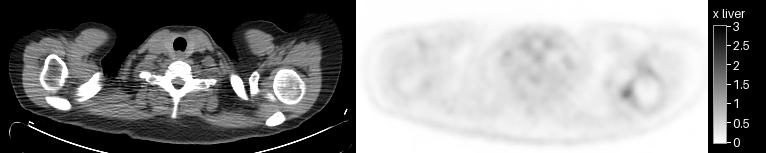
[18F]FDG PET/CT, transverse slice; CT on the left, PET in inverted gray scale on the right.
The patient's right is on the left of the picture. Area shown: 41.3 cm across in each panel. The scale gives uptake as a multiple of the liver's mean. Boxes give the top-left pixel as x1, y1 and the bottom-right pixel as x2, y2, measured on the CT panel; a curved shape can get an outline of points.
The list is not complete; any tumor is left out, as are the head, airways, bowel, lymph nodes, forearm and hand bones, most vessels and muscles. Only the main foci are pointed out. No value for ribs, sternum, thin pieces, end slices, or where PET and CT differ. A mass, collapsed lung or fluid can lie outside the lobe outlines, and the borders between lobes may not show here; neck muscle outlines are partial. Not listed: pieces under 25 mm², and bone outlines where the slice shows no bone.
Lower neck and top of the chest.
[{"structure": "left thyroid lobe", "location": "x1=186 y1=38 x2=194 y2=55"}, {"structure": "right thyroid lobe", "location": "x1=165 y1=35 x2=177 y2=55"}, {"structure": "left deep back muscles", "location": "x1=181 y1=92 x2=202 y2=114", "uptake": "mean uptake 0.4 times the liver's"}, {"structure": "right deep back muscles", "location": "x1=149 y1=89 x2=170 y2=111", "uptake": "mean uptake 0.4 times the liver's"}, {"structure": "left clavicle", "location": "x1=232 y1=76 x2=250 y2=99"}, {"structure": "right clavicle", "location": "x1=75 y1=76 x2=98 y2=100"}, {"structure": "left humerus", "location": "x1=273 y1=69 x2=305 y2=104", "uptake": "mean uptake 0.3 times the liver's"}, {"structure": "right humerus", "location": "x1=40 y1=54 x2=66 y2=93", "uptake": "mean uptake 0.3 times the liver's"}, {"structure": "left scapula", "location": "x1=267 y1=112 x2=284 y2=124 and x1=250 y1=76 x2=257 y2=99 and x1=267 y1=93 x2=275 y2=100"}, {"structure": "right scapula", "location": "x1=46 y1=93 x2=69 y2=108"}, {"structure": "vertebrae (parts of two levels)", "location": "x1=168 y1=61 x2=190 y2=73 and outline 167,72 203,79 208,85 207,89 195,88 186,92 176,105 174,117 173,97 159,84 149,83 146,79 149,75 162,77"}, {"structure": "right rib", "location": "x1=140 y1=72 x2=149 y2=77"}, {"structure": "left rib", "location": "x1=207 y1=79 x2=215 y2=83"}]